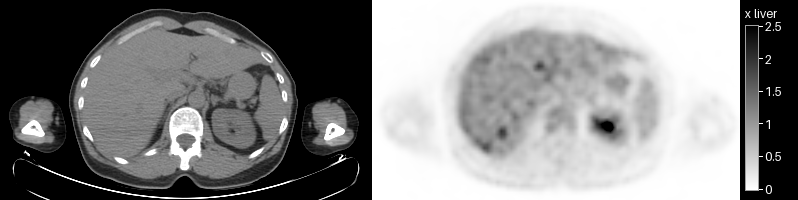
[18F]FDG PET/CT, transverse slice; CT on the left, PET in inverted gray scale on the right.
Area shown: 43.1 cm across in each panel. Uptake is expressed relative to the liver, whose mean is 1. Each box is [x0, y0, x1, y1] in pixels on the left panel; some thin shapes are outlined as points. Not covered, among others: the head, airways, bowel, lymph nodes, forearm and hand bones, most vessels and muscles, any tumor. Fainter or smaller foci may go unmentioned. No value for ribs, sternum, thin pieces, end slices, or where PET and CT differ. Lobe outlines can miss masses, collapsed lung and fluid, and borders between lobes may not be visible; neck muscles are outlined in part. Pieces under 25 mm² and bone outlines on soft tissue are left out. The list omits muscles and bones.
Abdomen.
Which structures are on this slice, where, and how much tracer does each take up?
Structures:
Left adrenal gland: [211, 95, 223, 104]
Right adrenal gland: [163, 99, 171, 111]
Left kidney: [212, 108, 255, 148]; mean uptake 1.2 times the liver's
Liver: [85, 30, 256, 156]; here 1.0 times the whole liver's mean
Spleen: [254, 75, 283, 139]; mean uptake 0.7 times the liver's
Stomach: [227, 71, 256, 99]; mean uptake 0.9 times the liver's
Aorta: [188, 90, 205, 107]; mean uptake 0.7 times the liver's
Inferior vena cava: [165, 85, 184, 99]
On PET there is increased uptake at [225, 121, 241, 132], in or next to the left kidney (peak above 2.5 times the liver's mean, the top of the scale).